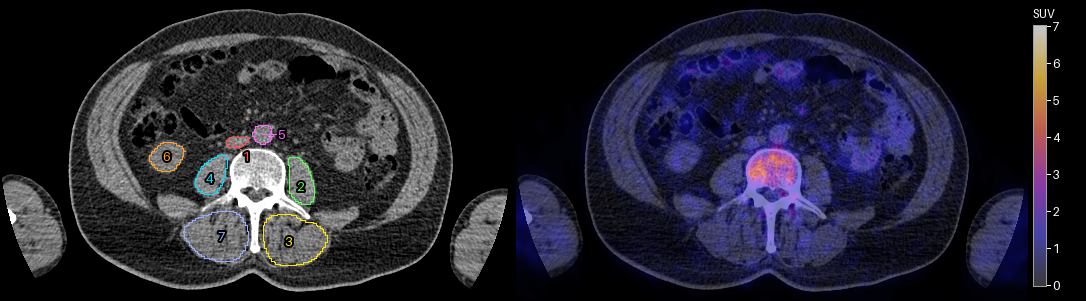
18F-FDG PET/CT, axial view; left: CT; right: fused PET/CT.
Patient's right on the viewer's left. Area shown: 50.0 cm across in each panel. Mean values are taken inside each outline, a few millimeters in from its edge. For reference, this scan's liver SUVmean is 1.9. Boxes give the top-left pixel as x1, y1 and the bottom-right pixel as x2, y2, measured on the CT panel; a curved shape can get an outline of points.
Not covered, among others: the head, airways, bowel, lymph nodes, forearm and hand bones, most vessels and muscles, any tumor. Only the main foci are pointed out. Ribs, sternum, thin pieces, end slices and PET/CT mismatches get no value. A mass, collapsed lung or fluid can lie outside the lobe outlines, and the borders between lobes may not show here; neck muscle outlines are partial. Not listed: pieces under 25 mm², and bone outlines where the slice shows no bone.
Abdomen.
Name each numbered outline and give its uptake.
1: inferior vena cava
2: left psoas, SUVmean about 0.7
3: left deep back muscles, SUVmean about 0.8
4: right psoas, SUVmean about 0.9
5: aorta, SUVmean about 1.5, below the liver
6: right kidney
7: right deep back muscles, SUVmean about 0.7
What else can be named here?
Vertebra: outline 246,149 265,149 282,160 285,169 283,194 308,214 308,217 301,216 293,208 280,207 279,202 274,202 270,208 264,207 257,220 259,248 256,251 251,250 249,209 245,205 240,207 236,196 225,202 217,201 232,187 232,160; SUVmean about 3.1